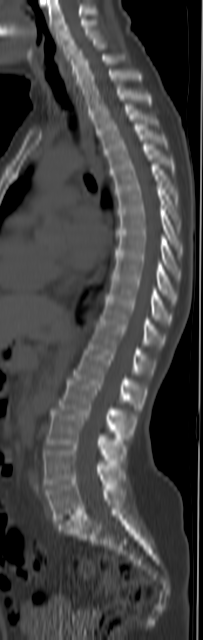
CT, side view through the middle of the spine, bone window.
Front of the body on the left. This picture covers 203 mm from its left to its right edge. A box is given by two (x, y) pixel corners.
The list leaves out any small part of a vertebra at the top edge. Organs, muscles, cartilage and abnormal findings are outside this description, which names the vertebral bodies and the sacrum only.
Vertebral bodies, top to bottom:
- C2: (47, 0)-(65, 29) (cut by the top edge)
- C3: (56, 29)-(69, 41)
- C4: (63, 43)-(75, 54)
- C5: (73, 53)-(83, 64)
- C6: (76, 65)-(88, 79)
- C7: (80, 78)-(94, 94)
- T1: (87, 94)-(103, 109)
- T2: (93, 110)-(110, 130)
- T3: (102, 130)-(121, 149)
- T4: (108, 150)-(129, 169)
- T5: (113, 165)-(136, 189)
- T6: (117, 190)-(142, 209)
- T7: (120, 210)-(145, 234)
- T8: (119, 235)-(145, 254)
- T9: (114, 255)-(143, 279)
- T10: (109, 280)-(137, 304)
- T11: (101, 304)-(132, 329)
- T12: (89, 330)-(120, 354)
- L1: (76, 355)-(108, 384)
- L2: (61, 383)-(94, 414)
- L3: (47, 414)-(81, 444)
- L4: (43, 450)-(75, 484)
- L5: (47, 485)-(82, 516)
- Sacrum and coccyx: (57, 505)-(169, 629)